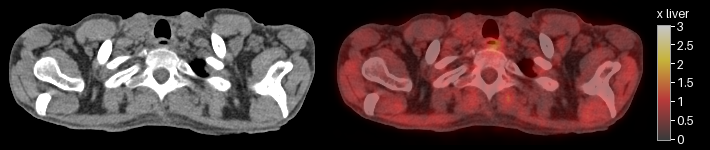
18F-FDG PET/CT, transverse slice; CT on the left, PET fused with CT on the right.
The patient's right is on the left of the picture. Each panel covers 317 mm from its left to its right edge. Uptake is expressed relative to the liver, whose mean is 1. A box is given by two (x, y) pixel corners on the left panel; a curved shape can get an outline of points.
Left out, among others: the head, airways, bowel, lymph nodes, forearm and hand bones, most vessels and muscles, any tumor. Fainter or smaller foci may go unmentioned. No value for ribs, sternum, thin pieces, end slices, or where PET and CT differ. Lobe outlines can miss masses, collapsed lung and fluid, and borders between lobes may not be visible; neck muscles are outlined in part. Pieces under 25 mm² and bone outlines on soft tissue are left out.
Level of the thoracic inlet.
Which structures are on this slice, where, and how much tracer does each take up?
Left upper lobe at (193, 62)-(203, 73). The left deep back muscles are at (167, 89)-(196, 113), mean uptake 0.9 times the liver's. The right deep back muscles are at (127, 88)-(156, 111), mean uptake 0.9 times the liver's. Left clavicle at (212, 33)-(224, 51). Right clavicle: (100, 40)-(111, 63). Left scapula (253, 61)-(292, 116): mean uptake 0.6 times the liver's. Right scapula (34, 57)-(83, 114): mean uptake 0.5 times the liver's. Vertebrae (parts of two levels) (147, 48)-(178, 67) and outline (150, 66) (153, 68) (150, 72) (152, 78) (159, 85) (170, 79) (167, 68) (173, 66) (182, 77) (193, 83) (193, 87) (174, 87) (161, 98) (149, 85) (128, 87) (128, 80) (143, 74): mean uptake 0.9 times the liver's. The right ribs are at (108, 57)-(127, 68) and (107, 66)-(140, 87). Left ribs at (206, 57)-(223, 68) and (180, 61)-(194, 75) and (207, 77)-(229, 90).
There is a focus of increased uptake in the lower neck or upper chest, near the midline, next to the spine (peak uptake 1.5 times the liver's mean), at (163, 41)-(170, 48). At the edge of a vertebra, degenerative change or muscle can take up FDG; infection, inflammation or a tumor can look the same.